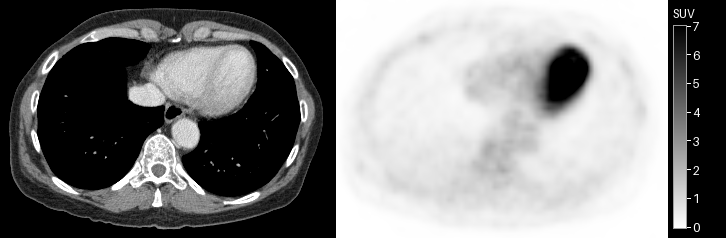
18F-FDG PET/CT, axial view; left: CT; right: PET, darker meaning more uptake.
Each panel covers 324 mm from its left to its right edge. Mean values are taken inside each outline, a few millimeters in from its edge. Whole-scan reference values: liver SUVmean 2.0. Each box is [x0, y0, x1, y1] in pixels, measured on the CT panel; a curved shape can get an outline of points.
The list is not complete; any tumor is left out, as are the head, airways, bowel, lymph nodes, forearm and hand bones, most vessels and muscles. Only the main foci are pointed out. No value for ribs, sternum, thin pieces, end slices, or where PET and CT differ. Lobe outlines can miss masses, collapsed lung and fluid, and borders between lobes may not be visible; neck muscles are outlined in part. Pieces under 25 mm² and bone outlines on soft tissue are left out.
Chest.
On this slice:
Left lower lobe: [183, 95, 299, 196]; SUVmean 0.5, well below the liver
Right lower lobe: [37, 60, 162, 188]; SUVmean 0.5, well below the liver
Right middle lobe: [62, 38, 148, 65]; SUVmean 0.3, well below the liver
Left upper lobe: [251, 41, 296, 97]; SUVmean 0.5, well below the liver
Myocardium: [195, 45, 256, 113]; SUVmean 4.7, well above the liver
Left ventricle: [214, 51, 248, 97]; above SUV 7, the top of the scale
Right ventricle: [157, 46, 224, 94]; SUVmean 1.9, similar to the liver
Aorta: [171, 118, 199, 148]; SUVmean 1.6, below the liver
Inferior vena cava: [129, 85, 164, 105]; SUVmean 1.3, below the liver
Left deep back muscles: [162, 186, 213, 211]; SUVmean 0.8
Right deep back muscles: [103, 186, 153, 208]; SUVmean 1.0
Vertebrae (parts of two levels): [131, 135, 185, 188] and [152, 189, 161, 205]; SUVmean 1.8
Right ribs: [82, 32, 96, 40] and [43, 52, 56, 73] and [31, 91, 37, 111] and [31, 131, 39, 150] and [112, 163, 140, 188] and [52, 177, 77, 193]
Left ribs: [283, 58, 298, 77] and [300, 100, 307, 120] and [286, 146, 298, 165] and [177, 164, 202, 193] and [223, 192, 258, 204]